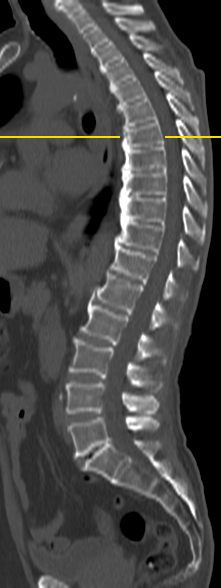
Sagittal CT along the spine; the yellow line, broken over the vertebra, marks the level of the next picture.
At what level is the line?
The slice is at T7.
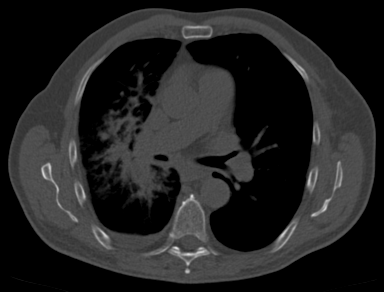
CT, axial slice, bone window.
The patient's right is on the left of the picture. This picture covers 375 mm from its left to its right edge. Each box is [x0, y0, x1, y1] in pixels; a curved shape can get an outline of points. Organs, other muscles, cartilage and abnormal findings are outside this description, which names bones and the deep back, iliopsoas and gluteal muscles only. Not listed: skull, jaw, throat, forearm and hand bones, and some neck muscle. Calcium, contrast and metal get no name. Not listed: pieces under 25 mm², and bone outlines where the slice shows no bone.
T7 vertebra: [172, 195, 204, 239] and [169, 249, 209, 265]. The left 4th rib is at [286, 55, 308, 82]. Left 5th rib: [314, 124, 319, 145]. Left 6th rib at [306, 167, 317, 193]. Left 7th rib: [271, 220, 296, 253]. Right 4th rib: [75, 60, 100, 103]. The right 5th rib is at [69, 141, 76, 168]. Right 6th rib at [75, 183, 85, 206]. Right 7th rib at [92, 226, 113, 248]. Right 8th rib: [145, 235, 172, 255]. Sternum at [182, 25, 212, 38]. Left scapula: outline 338,162 340,162 342,168 341,183 334,191 326,209 315,216 311,216 332,194. Right scapula at outline 46,163 50,164 52,177 58,186 60,204 76,218 76,221 58,205 54,185 43,177 41,167. The left deep back muscles are at [194, 258, 234, 274]. The right deep back muscles are at [143, 255, 182, 273].